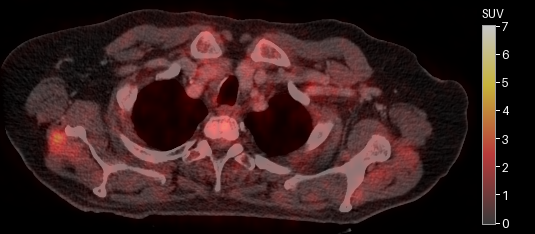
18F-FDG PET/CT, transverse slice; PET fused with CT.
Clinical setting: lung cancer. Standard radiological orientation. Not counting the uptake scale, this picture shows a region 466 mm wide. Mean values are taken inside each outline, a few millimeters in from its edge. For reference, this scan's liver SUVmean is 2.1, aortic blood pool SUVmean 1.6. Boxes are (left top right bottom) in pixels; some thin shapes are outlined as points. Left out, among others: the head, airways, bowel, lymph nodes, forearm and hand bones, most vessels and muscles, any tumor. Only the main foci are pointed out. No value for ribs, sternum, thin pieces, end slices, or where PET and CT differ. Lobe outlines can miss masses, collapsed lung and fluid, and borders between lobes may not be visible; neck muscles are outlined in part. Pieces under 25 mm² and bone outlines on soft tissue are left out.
Level of the thoracic inlet.
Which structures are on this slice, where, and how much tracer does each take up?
Upper lobe of the left lung, (248 96 310 154), mean SUV 0.5, well below the liver. Upper lobe of the right lung (134 81 207 149): mean SUV 0.5, well below the liver. Left lobe of the thyroid, (235 62 254 90), mean SUV 1.3, below the liver. Right lobe of the thyroid: (219 62 229 76) and (210 78 218 88). Left paraspinal muscles, (223 162 254 189), mean SUV 0.9. The right paraspinal muscles are at (180 159 211 186), mean SUV 0.7. Left clavicle (252 39 290 67): mean SUV 1.5. Right clavicle, (189 32 220 57), mean SUV 1.4. Left scapula, outline 374,135 383,136 388,141 389,156 383,161 371,162 365,168 361,183 350,197 348,210 340,210 347,182 339,172 301,180 292,189 297,174 315,175 343,165, mean SUV 0.9. Right scapula, outline 67,126 81,126 103,161 111,164 119,161 150,174 129,168 114,171 107,177 105,194 96,194 94,189 103,181 102,168 81,138 65,132, mean SUV 0.9. The vertebrae (parts of two levels) are at (204 116 237 138) and (183 141 210 163) and (228 144 240 152) and (214 148 240 189) and (235 153 253 169), mean SUV 2.0. The right ribs are at (157 65 179 78) and (117 87 136 111) and outline 121,135 138,147 152,152 167,152 194,141 179,157 151,161 132,152 124,144. Left ribs at (289 84 308 104) and (306 124 331 149) and (252 155 288 172).
A focus of increased uptake lies at the level of the lower neck or upper chest, 16 cm right of the midline, at (54 134 61 143); SUV up to 3.5 here.